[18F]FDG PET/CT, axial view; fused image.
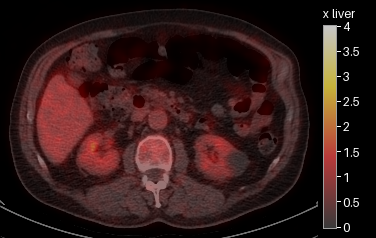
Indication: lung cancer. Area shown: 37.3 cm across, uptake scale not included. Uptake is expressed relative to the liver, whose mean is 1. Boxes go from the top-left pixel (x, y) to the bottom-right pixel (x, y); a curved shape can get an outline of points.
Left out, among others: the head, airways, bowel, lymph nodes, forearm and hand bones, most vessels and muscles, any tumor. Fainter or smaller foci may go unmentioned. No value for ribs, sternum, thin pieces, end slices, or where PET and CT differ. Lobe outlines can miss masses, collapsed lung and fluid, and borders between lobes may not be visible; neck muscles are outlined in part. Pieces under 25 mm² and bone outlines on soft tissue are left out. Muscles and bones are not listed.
Abdomen.
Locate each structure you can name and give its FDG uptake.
Gallbladder at (68, 72) to (83, 85). Left kidney (195, 135) to (247, 179): mean uptake 0.7 times the liver's. Right kidney, (76, 132) to (118, 174), mean uptake 1.1 times the liver's. Liver (36, 75) to (93, 163): here 1.0 times the whole liver's mean. Pancreas at (143, 87) to (161, 99). Aorta, (148, 109) to (167, 129), mean uptake 0.7 times the liver's. Inferior vena cava at (131, 110) to (144, 121).